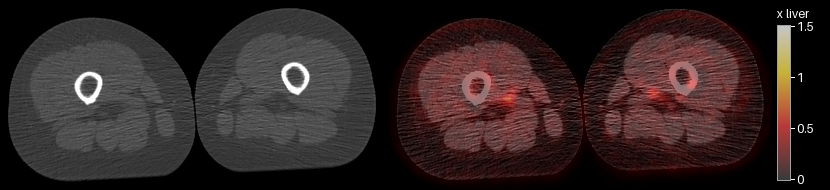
FDG PET/CT, axial slice (bone window); CT on the left, PET fused with CT on the right.
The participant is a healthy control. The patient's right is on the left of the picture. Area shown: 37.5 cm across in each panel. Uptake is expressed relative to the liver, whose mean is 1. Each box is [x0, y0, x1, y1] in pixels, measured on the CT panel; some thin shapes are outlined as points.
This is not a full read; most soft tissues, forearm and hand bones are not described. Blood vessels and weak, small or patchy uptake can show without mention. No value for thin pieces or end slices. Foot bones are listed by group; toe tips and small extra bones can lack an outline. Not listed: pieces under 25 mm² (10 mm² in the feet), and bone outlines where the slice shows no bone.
The slice passes through the thighs.
Left femur [280, 61, 309, 95]: mean uptake 0.2 times the liver's. Right femur [74, 70, 102, 105]: mean uptake 0.2 times the liver's.